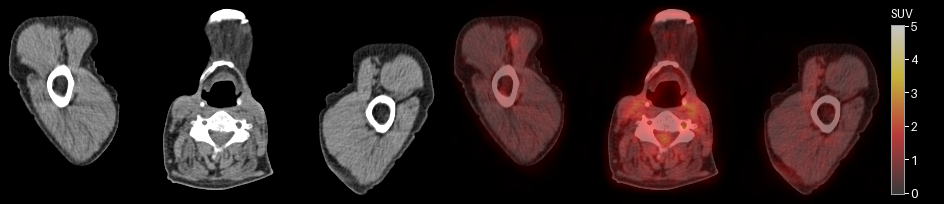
18F-FDG PET/CT, axial slice; CT on the left, PET fused with CT on the right.
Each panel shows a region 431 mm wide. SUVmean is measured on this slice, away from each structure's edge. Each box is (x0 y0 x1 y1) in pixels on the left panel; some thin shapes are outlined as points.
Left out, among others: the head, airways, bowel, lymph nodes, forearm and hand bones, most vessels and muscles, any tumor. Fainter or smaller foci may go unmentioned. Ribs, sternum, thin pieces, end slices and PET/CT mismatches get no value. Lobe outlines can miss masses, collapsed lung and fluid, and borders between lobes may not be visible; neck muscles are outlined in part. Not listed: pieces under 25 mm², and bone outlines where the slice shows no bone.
Level of the middle cervical spine.
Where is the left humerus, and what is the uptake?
At (366 96 394 133); SUVmean 0.7.
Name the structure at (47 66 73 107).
Right humerus, SUVmean 0.9.
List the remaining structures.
Cervical vertebra: outline 216,112 245,120 251,127 244,129 248,132 244,141 227,145 235,131 208,128 208,138 222,148 214,158 214,146 194,138 191,129 196,127 192,122 197,121 197,115 208,119; SUVmean 1.1